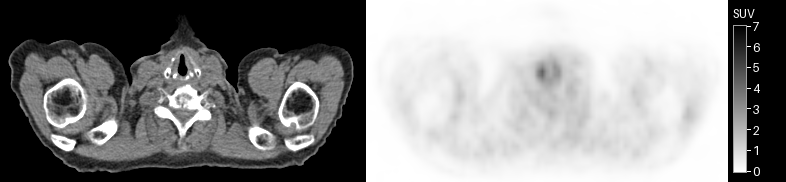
18F-FDG PET/CT, transverse slice; CT on the left, PET in inverted gray scale on the right.
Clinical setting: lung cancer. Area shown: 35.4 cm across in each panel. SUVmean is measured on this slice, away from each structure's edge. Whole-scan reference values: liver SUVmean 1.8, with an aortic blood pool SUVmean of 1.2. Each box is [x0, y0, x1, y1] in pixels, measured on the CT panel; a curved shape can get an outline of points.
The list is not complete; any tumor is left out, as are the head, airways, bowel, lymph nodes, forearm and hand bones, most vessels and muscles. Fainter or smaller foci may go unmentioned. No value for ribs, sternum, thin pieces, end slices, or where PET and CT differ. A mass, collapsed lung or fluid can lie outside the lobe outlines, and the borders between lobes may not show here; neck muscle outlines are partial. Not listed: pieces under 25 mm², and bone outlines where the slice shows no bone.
The slice passes through the lower neck.
The left deep back muscles (part) are at [188, 123, 210, 146], SUVmean 1.3. Right deep back muscles (part), [148, 121, 173, 146], SUVmean 1.1. The left clavicle is at [248, 126, 274, 148], SUVmean 0.8. Right clavicle, [87, 118, 117, 143], SUVmean 0.6. Left humerus [279, 82, 318, 131]: SUVmean 0.4. Right humerus, [44, 78, 86, 128], SUVmean 0.4. Left scapula at [286, 131, 312, 150]. Right scapula: [52, 135, 74, 150]. Cervical vertebrae (parts of two levels) outline 183,87 191,87 197,95 205,93 199,101 201,107 206,103 214,106 201,108 208,110 210,119 194,120 181,137 174,121 160,115 171,113 184,124 201,111 169,105 165,92 173,95 175,90 and [154, 106, 170, 114]: SUVmean 1.6.
A focus of increased uptake lies in the lower neck, near the midline, in front of the spine, at [170, 63, 193, 82]; peak SUV 4.3 in this picture.